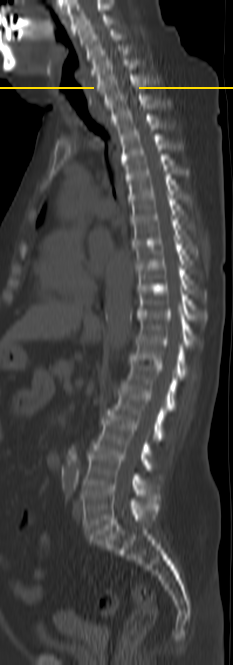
The yellow line on this side view shows where the following axial slice lies.
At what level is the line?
The line crosses the C7 vertebral body.
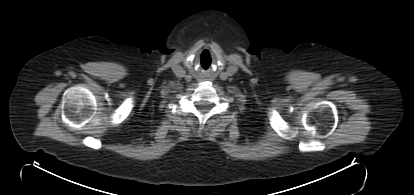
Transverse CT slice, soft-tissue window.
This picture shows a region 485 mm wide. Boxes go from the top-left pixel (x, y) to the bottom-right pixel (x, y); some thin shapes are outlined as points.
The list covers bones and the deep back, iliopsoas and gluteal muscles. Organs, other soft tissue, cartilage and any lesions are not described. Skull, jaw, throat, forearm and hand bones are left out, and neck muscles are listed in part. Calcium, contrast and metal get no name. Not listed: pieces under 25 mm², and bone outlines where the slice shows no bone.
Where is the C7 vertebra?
Outline (200, 85) (210, 85) (219, 97) (232, 98) (225, 110) (210, 115) (202, 124) (194, 113) (183, 110) (181, 99) (177, 97) (190, 95).
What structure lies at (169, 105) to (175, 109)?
Right rib.
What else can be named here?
Left humerus: (302, 101) to (337, 138)
Left scapula: (300, 134) to (323, 150)
Right deep back muscles (part): (173, 114) to (194, 134)
Part of C6: (202, 82) to (210, 84)
Left deep back muscles (part): (206, 116) to (226, 136)
Right humerus: (62, 86) to (96, 127)
Part of T1: (172, 105) to (184, 112)
Left clavicle: (272, 112) to (296, 137)
Right clavicle: (104, 99) to (131, 123)
Right scapula: (84, 136) to (100, 148) and (91, 114) to (104, 124)